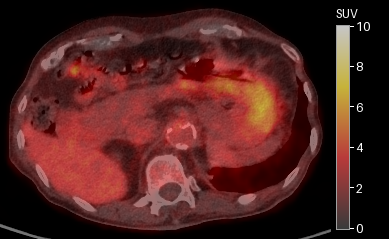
[18F]FDG PET/CT, transverse slice; PET fused with CT.
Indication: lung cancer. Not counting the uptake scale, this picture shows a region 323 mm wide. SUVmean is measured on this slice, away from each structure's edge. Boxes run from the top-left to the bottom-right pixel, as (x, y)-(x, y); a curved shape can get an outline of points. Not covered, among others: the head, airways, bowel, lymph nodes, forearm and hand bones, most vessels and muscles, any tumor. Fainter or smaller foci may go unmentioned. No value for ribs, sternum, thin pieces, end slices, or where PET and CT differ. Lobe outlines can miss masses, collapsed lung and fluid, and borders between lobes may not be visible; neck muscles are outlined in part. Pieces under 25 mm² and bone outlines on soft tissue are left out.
Lower chest and upper abdomen.
Structures:
- Liver: (25, 127)-(127, 201); mean SUV 3.6
- Lower lobe of the left lung: outline (301, 88) (307, 99) (309, 141) (289, 174) (256, 191) (217, 189) (211, 183) (213, 168) (260, 164) (287, 144) (293, 135); mean SUV 1.5, below the liver
- Pancreas: (91, 85)-(183, 124); mean SUV 2.4, below the liver
- Spleen: (207, 135)-(281, 166); mean SUV 2.7, below the liver
- Stomach with its contents: (196, 58)-(275, 149); mean SUV 3.8; in or next to it: SUV up to 6.7 here
- Aorta: (165, 121)-(196, 144); mean SUV 3.0, below the liver
- IVC: (125, 119)-(155, 143); mean SUV 3.0, below the liver
- Left paraspinal muscles: (180, 196)-(233, 218); mean SUV 1.2
- Right paraspinal muscles: (112, 209)-(168, 221); mean SUV 1.1
- Vertebra: (146, 156)-(194, 214); mean SUV 2.5
- Right ribs: (42, 60)-(48, 67) and (19, 97)-(25, 111) and (17, 132)-(23, 146) and (36, 166)-(47, 186) and (135, 193)-(150, 206) and (74, 198)-(93, 210)
- Left ribs: (282, 45)-(298, 60) and (304, 84)-(310, 100) and (310, 129)-(316, 150) and (284, 169)-(297, 186) and (191, 179)-(197, 188) and (238, 195)-(254, 203)